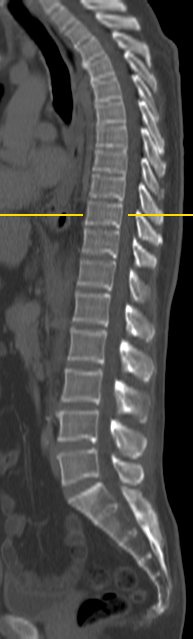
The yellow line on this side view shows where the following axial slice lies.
The slice is at T10.
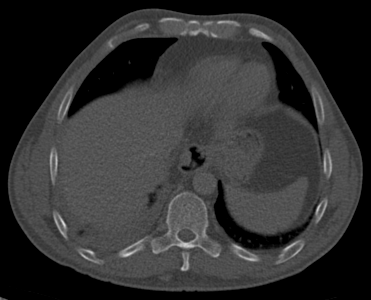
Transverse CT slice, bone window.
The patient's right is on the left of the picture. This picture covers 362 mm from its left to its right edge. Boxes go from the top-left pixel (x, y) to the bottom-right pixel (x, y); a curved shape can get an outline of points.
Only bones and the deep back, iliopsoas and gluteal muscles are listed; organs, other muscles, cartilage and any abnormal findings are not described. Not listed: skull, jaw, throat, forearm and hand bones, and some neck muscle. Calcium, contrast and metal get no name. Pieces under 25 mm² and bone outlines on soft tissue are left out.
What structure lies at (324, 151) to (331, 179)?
Left 7th rib.
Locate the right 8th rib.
At (53, 212) to (68, 239).
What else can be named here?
Right 9th rib: (78, 248) to (103, 264)
Right 10th rib: (119, 239) to (145, 256)
Left 10th rib: (230, 243) to (257, 261)
Left 6th rib: (312, 88) to (323, 124)
Right 7th rib: (50, 149) to (57, 185)
Part of T9: (181, 251) to (188, 270)
Left deep back muscles: (190, 251) to (246, 276)
Left 8th rib: (315, 199) to (326, 222)
Right 6th rib: (58, 89) to (71, 122)
Right deep back muscles: (124, 251) to (178, 273)
Sternum: (187, 21) to (207, 34)
Left 9th rib: (275, 240) to (303, 264)
T10 vertebra: (152, 192) to (220, 256)